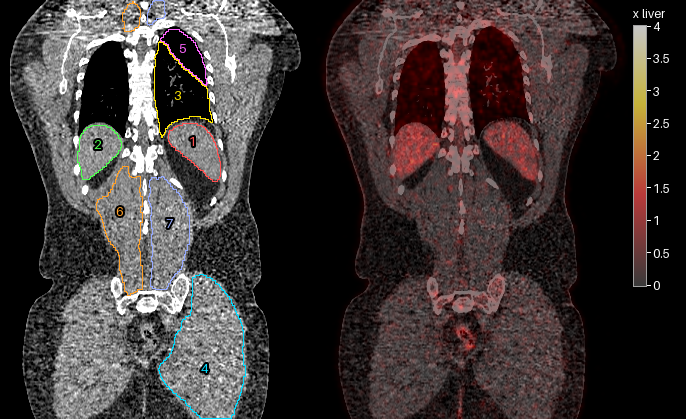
FDG PET/CT, coronal reformat; left: CT; right: fused PET/CT.
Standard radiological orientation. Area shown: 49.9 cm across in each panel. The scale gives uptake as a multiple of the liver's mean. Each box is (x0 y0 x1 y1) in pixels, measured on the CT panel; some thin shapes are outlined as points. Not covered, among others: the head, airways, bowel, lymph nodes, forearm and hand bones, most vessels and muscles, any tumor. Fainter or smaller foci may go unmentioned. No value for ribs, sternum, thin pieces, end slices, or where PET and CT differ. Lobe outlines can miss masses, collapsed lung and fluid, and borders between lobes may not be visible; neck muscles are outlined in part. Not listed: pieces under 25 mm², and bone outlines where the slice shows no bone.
The plane lies in the back part of the trunk.
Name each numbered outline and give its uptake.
1: spleen, mean uptake 0.8 times the liver's
2: liver, here 1.0 times the whole liver's mean
3: left lower lobe, mean uptake 0.4 times the liver's
4: left gluteus maximus, mean uptake 0.2 times the liver's
5: left upper lobe, mean uptake 0.4 times the liver's
6: right deep back muscles, mean uptake 0.2 times the liver's
7: left deep back muscles, mean uptake 0.2 times the liver's
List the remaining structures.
Right lower lobe: (79 47 127 137); mean uptake 0.5 times the liver's
Right upper lobe: outline 107,42 115,42 117,46 110,47 104,52 99,53 98,55 91,58 93,54
Right gluteus maximus: (57 277 129 418); mean uptake 0.1 times the liver's
Left ilium: (171 274 189 311); mean uptake 0.5 times the liver's
Right ilium: (110 277 121 298); mean uptake 0.4 times the liver's
Sacrum: (117 290 174 314); mean uptake 0.5 times the liver's
Left scapula: outline 217,13 218,20 223,26 226,35 228,55 231,56 233,54 234,56 235,66 232,80 230,70 225,65 226,44 221,26 213,17 207,15 216,15 and (219 0 226 12) and (182 10 193 15)
Right scapula: outline 68,9 73,9 78,15 92,17 80,19 79,31 70,41 62,66 62,74 65,79 65,90 63,93 61,93 60,82 62,80 61,70 63,57 69,38 77,30 78,27 76,19 67,14 and (97 12 104 18)
Vertebrae (parts of 14 levels): (141 1 147 8) and (141 15 144 21) and outline 158,19 163,19 163,21 161,22 160,27 153,31 153,34 146,33 145,31 133,34 133,32 140,26 145,26 146,28 151,29 and (146 34 152 44) and (127 35 138 44) and (131 50 138 65) and (141 53 150 65) and (130 66 150 81) and (131 82 151 96) and (131 98 153 112) and (143 113 153 125) and (133 114 140 125) and (132 129 137 141) and (148 129 152 140) and (145 145 156 172) and (130 147 143 172) and (132 170 135 175) and (154 170 156 175) and (143 179 146 194) and (143 201 148 213) and (143 220 147 232); mean uptake 0.8 times the liver's
Right ribs: outline 113,34 123,35 124,40 104,40 88,47 87,49 87,45 90,42 104,40 and (124 50 131 58) and (79 59 87 65) and (127 63 131 72) and (77 73 82 81) and (129 79 131 87) and (76 89 81 99) and (129 97 131 104) and (74 111 78 122) and (128 111 132 121) and (125 127 131 137) and (73 136 76 146) and (122 148 129 156) and (74 166 79 175) and (82 186 86 194)
Left ribs: (163 21 173 27) and (193 32 201 40) and (152 35 157 41) and (150 50 154 59) and (204 51 209 59) and (150 63 152 71) and (206 64 212 72) and (207 76 212 85) and (209 92 213 102) and (154 110 155 116) and (213 113 215 121) and (153 125 157 134) and (218 139 222 150) and (157 145 162 153) and (222 170 225 181) and (169 179 181 188) and (210 198 215 206)